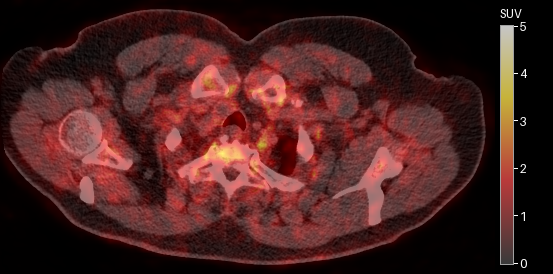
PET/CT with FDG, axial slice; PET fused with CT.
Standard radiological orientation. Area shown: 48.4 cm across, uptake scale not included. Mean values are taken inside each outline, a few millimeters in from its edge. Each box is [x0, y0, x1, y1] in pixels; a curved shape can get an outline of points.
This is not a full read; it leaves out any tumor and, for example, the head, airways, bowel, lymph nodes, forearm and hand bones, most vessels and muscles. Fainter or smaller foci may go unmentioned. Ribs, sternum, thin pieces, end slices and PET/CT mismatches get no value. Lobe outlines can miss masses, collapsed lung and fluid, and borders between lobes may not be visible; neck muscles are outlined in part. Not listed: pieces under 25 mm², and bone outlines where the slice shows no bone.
Level of the thoracic inlet.
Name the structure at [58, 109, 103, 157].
Right humerus, SUVmean 0.9.
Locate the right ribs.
At [166, 130, 180, 149] and outline 211,148 213,156 208,164 199,166 188,175 180,175 178,172 181,167 203,157.
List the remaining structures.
Right clavicle: [188, 65, 228, 97]; SUVmean 1.8
Left deep back muscles: [234, 187, 268, 220]; SUVmean 1.0
Left clavicle: [252, 74, 288, 102]; SUVmean 1.7
Vertebrae (parts of two levels): [217, 137, 251, 160] and outline 215,161 227,164 220,169 223,179 229,183 241,172 234,166 247,164 268,188 243,183 229,193 217,179 191,182 189,177 195,170 213,166; SUVmean 1.6
Left scapula: outline 380,147 388,148 401,163 401,168 396,175 380,183 383,195 380,220 370,224 368,197 363,190 336,196 358,181; SUVmean 1.2
Left upper lobe: [281, 147, 294, 172]
Right scapula: [81, 138, 131, 169] and [79, 176, 93, 202]; SUVmean 1.4
Right deep back muscles: [191, 181, 222, 214]; SUVmean 1.1
Left ribs: [297, 130, 311, 160] and outline 256,154 269,170 297,180 302,185 290,190 271,186 251,165